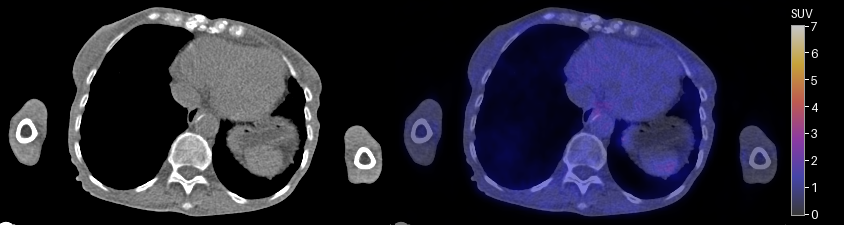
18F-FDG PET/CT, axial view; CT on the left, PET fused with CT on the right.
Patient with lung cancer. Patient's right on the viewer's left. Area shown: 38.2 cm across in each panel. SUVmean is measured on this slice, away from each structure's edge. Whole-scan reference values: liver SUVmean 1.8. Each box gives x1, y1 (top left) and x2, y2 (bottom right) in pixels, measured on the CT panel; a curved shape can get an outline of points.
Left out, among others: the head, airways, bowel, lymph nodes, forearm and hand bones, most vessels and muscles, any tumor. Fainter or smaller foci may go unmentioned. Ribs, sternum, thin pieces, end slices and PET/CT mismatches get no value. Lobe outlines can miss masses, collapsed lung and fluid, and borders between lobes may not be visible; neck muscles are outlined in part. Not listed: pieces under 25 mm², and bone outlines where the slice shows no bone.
Level of the lung bases and upper abdomen.
The left lower lobe is at outline 221,121 229,123 224,132 224,149 250,175 267,180 275,177 295,162 301,147 300,165 289,180 269,196 239,196 222,183 213,163 213,147 and x1=295 y1=120 x2=306 y2=145, SUVmean 0.3, well below the liver. Right lower lobe x1=81 y1=72 x2=187 y2=188: SUVmean 0.5, well below the liver. The right middle lobe is at x1=87 y1=26 x2=190 y2=105, SUVmean 0.5, well below the liver. Left upper lobe: x1=276 y1=78 x2=304 y2=122. The spleen is at x1=247 y1=149 x2=283 y2=176, SUVmean 1.3, below the liver. Stomach x1=228 y1=118 x2=294 y2=159: SUVmean 0.5, well below the liver. Myocardium, x1=215 y1=50 x2=284 y2=117, SUVmean 1.2, below the liver. Left ventricle x1=238 y1=56 x2=278 y2=100: SUVmean 1.2, below the liver. Right ventricle, x1=185 y1=43 x2=258 y2=85, SUVmean 1.4, below the liver. The aorta is at x1=195 y1=113 x2=218 y2=137, SUVmean 1.5, below the liver. Inferior vena cava, x1=171 y1=83 x2=200 y2=108, SUVmean 1.1, below the liver. Left deep back muscles, x1=193 y1=187 x2=235 y2=211, SUVmean 1.0. The right deep back muscles are at x1=141 y1=186 x2=183 y2=205, SUVmean 1.1. Left humerus, x1=354 y1=147 x2=375 y2=169, SUVmean 0.7. Right humerus, x1=16 y1=119 x2=36 y2=143, SUVmean 0.8. Sternum at x1=201 y1=26 x2=212 y2=30. Vertebra x1=168 y1=133 x2=210 y2=169 and x1=168 y1=172 x2=206 y2=192: SUVmean 1.2. The right ribs are at x1=107 y1=33 x2=123 y2=49 and x1=87 y1=69 x2=95 y2=82 and x1=81 y1=93 x2=87 y2=105 and x1=76 y1=115 x2=80 y2=128 and x1=74 y1=143 x2=80 y2=157 and x1=90 y1=175 x2=106 y2=189 and x1=135 y1=180 x2=154 y2=191. Left ribs: x1=283 y1=58 x2=294 y2=74 and x1=304 y1=87 x2=311 y2=100 and x1=304 y1=107 x2=311 y2=119 and x1=307 y1=126 x2=312 y2=139 and x1=301 y1=150 x2=307 y2=166 and x1=273 y1=186 x2=289 y2=197 and x1=230 y1=192 x2=246 y2=203.